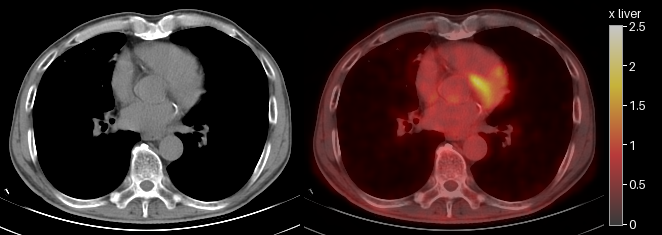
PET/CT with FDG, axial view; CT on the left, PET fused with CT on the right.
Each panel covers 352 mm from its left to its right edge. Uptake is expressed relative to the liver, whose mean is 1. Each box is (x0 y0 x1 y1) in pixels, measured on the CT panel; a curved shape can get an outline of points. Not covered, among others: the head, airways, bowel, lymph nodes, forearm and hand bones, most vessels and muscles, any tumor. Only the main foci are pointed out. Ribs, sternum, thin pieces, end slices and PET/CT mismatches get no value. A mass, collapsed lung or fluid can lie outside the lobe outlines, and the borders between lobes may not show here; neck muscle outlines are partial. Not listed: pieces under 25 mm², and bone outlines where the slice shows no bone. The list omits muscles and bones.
Chest.
The left lower lobe is at (167 101 268 200), mean uptake 0.2 times the liver's. Right lower lobe, (33 90 139 198), mean uptake 0.2 times the liver's. Right middle lobe, (38 33 125 111), mean uptake 0.2 times the liver's. Left upper lobe, (172 28 268 119), mean uptake 0.2 times the liver's. Myocardium (167 69 202 105): mean uptake 1.4 times the liver's. Left atrium, (122 100 175 132), mean uptake 0.7 times the liver's. Right atrium (110 54 135 100): mean uptake 0.7 times the liver's. Right ventricle, (138 44 195 78), mean uptake 0.7 times the liver's. Aorta, (134 76 161 100) and (158 135 183 161), mean uptake 0.8 times the liver's.